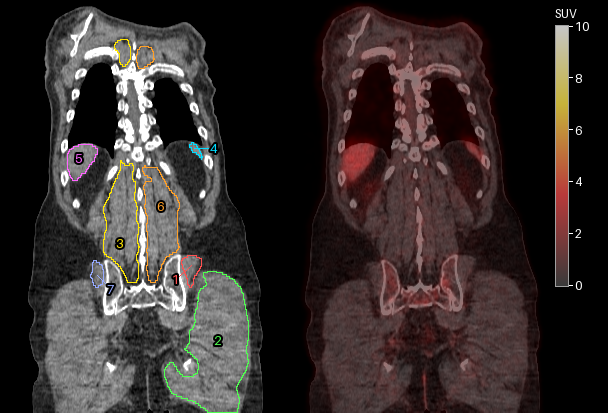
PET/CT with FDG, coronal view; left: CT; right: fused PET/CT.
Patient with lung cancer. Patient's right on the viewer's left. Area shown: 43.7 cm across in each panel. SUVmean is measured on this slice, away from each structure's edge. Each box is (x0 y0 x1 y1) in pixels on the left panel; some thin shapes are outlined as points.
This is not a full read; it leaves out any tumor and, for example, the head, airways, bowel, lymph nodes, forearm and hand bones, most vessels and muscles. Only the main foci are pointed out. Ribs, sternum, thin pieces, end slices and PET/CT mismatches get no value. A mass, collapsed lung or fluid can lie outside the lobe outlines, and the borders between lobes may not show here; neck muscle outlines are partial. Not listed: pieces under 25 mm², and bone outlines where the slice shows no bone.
The plane lies in the back part of the trunk.
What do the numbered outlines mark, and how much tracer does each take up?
1: left gluteus medius, mean SUV 0.6
2: left gluteus maximus, mean SUV 0.5
3: right paraspinal muscles, mean SUV 0.6
4: spleen
5: liver, mean SUV 2.9
6: left paraspinal muscles, mean SUV 0.7
7: right gluteus medius, mean SUV 0.6
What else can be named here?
Lower lobe of the left lung: (152 77 200 143); mean SUV 0.5
Lower lobe of the right lung: (68 63 116 154); mean SUV 0.7
Right gluteus maximus: (46 279 132 412); mean SUV 0.5
Left iliac bone: (163 255 185 310); mean SUV 1.1
Left ischium: (183 359 190 370)
Right iliac bone: (103 260 121 314); mean SUV 1.2
Right ischium: (107 362 114 372)
Sacrum: (115 279 174 314); mean SUV 1.2
Right scapula: outline 89,16 91,17 86,26 85,32 78,40 75,53 71,55 71,51 74,46 74,40 71,35 77,35 82,31 86,19
Vertebrae (parts of 13 levels): (112 51 117 61) and (132 54 134 61) and (128 63 134 71) and (119 69 149 85) and (123 83 126 96) and (135 84 144 96) and (139 97 143 111) and (125 105 127 113) and (140 116 149 141) and (124 120 132 141) and (145 142 154 150) and (122 144 129 150) and (131 148 143 161) and (147 158 149 164) and (136 169 139 178) and (137 188 141 199) and (139 207 144 222) and (139 225 144 242) and (139 243 144 261) and (140 260 144 270); mean SUV 1.1
Right ribs: (84 47 111 59) and (111 65 117 73) and (75 69 85 78) and (116 83 121 92) and (71 90 78 99) and (118 100 123 110) and (67 111 72 122) and (118 118 123 127) and (114 139 122 147) and (61 141 66 152) and (107 167 116 178) and (60 172 67 185) and (73 200 78 206)
Left ribs: (150 63 183 76) and (144 81 152 89) and (182 84 191 94) and (144 98 151 108) and (191 104 197 115) and (148 116 154 124) and (198 127 206 140) and (153 135 160 145) and (205 156 212 168) and (160 162 169 173) and (200 192 204 198)